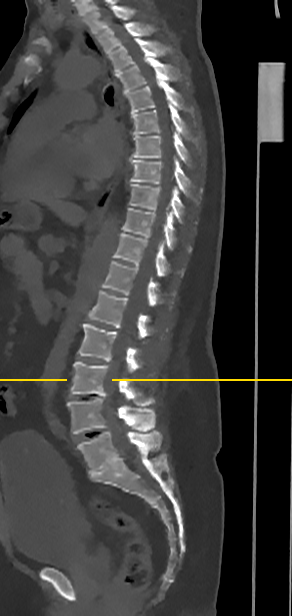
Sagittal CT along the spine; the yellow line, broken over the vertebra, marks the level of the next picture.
The line crosses the L3 vertebral body.
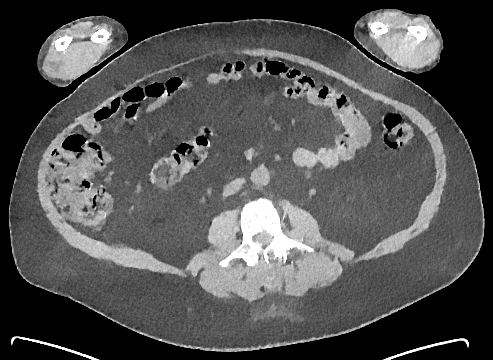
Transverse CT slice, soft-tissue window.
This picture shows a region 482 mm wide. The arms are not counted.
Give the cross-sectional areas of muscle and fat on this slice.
Visceral fat: 418 cm²
Subcutaneous fat: 427 cm²
Skeletal muscle: 134 cm², mean density 40 HU